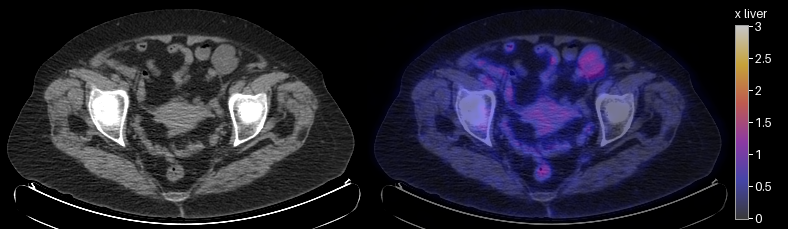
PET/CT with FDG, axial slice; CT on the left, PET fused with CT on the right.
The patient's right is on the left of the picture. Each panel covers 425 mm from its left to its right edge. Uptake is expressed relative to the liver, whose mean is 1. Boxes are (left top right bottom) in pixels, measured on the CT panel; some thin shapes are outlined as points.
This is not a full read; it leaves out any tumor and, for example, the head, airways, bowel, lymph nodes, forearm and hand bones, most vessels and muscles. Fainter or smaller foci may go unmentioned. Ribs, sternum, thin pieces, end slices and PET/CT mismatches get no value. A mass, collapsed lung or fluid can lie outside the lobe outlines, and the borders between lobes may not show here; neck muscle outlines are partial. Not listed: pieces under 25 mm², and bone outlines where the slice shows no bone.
Pelvis.
[{"structure": "left external iliac or femoral artery", "location": "(236 81 244 87)"}, {"structure": "right external iliac or femoral artery", "location": "(112 75 119 81)"}, {"structure": "left external iliac or femoral vein", "location": "(229 85 238 93)"}, {"structure": "right external iliac or femoral vein", "location": "(120 81 128 90)"}, {"structure": "left gluteus maximus", "location": "(199 145 295 194)", "uptake": "mean uptake 0.3 times the liver's"}, {"structure": "right gluteus maximus", "location": "outline 64,141 83,144 126,160 150,180 155,194 147,196 135,192 91,171 61,148 60,144", "uptake": "mean uptake 0.3 times the liver's"}, {"structure": "left gluteus medius", "location": "(271 96 310 144)", "uptake": "mean uptake 0.2 times the liver's"}, {"structure": "right gluteus medius", "location": "(49 94 81 141)", "uptake": "mean uptake 0.3 times the liver's"}, {"structure": "left gluteus minimus", "location": "(261 90 286 135)", "uptake": "mean uptake 0.2 times the liver's"}, {"structure": "right gluteus minimus", "location": "outline 75,87 80,91 82,104 95,131 91,130 72,108 70,97", "uptake": "mean uptake 0.4 times the liver's"}, {"structure": "left iliopsoas", "location": "(242 73 279 94)", "uptake": "mean uptake 0.3 times the liver's"}, {"structure": "right iliopsoas", "location": "(81 71 118 90)", "uptake": "mean uptake 0.4 times the liver's"}, {"structure": "left ilium and acetabulum", "location": "(229 93 267 145)", "uptake": "mean uptake 0.2 times the liver's"}, {"structure": "right ilium and acetabulum", "location": "(89 87 128 145)", "uptake": "mean uptake 0.6 times the liver's"}, {"structure": "coccyx or lowest sacrum", "location": "(166 193 185 200)"}]